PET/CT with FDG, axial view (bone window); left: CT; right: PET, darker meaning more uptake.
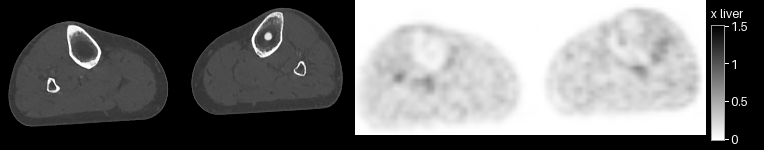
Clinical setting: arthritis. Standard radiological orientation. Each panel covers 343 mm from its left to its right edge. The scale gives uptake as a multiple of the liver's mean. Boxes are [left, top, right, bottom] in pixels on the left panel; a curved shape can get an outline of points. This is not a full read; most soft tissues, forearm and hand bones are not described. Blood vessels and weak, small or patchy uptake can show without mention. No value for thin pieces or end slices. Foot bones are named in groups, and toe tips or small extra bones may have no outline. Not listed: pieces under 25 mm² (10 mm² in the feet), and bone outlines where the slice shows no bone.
Lower legs.
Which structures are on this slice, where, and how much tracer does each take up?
[{"structure": "left fibula", "location": "[293, 60, 306, 75]"}, {"structure": "right fibula", "location": "[46, 76, 59, 92]"}, {"structure": "left tibia", "location": "[252, 10, 283, 57]", "uptake": "mean uptake 0.2 times the liver's"}, {"structure": "right tibia", "location": "[66, 23, 100, 69]", "uptake": "mean uptake 0.2 times the liver's"}]